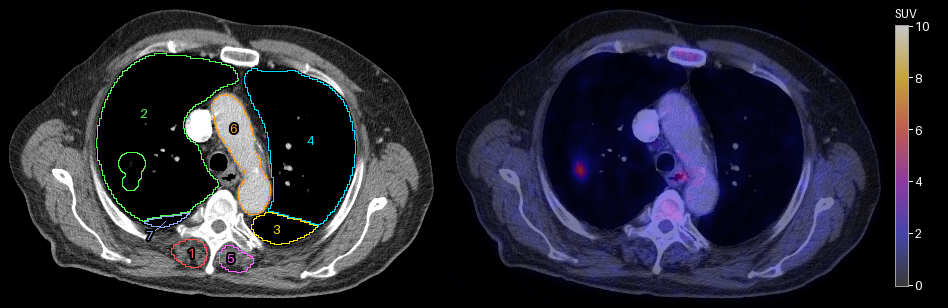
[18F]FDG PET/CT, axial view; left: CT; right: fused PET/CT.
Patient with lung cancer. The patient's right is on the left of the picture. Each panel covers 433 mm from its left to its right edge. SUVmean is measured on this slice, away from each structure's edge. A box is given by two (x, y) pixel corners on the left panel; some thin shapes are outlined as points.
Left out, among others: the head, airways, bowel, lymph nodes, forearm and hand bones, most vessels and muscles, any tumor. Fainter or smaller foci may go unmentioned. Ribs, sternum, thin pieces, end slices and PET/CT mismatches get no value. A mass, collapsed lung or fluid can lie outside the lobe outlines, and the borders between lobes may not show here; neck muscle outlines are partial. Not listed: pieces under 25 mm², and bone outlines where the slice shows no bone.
The slice passes through the chest.
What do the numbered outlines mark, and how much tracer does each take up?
1: right deep back muscles, SUVmean about 1.0
2: right upper lobe, SUVmean about 0.5
3: left lower lobe, SUVmean about 0.4
4: left upper lobe, SUVmean about 0.5
5: left deep back muscles, SUVmean about 1.1
6: aorta, SUVmean about 1.9
7: right lower lobe
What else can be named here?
Left scapula: outline (381, 197) (385, 199) (385, 204) (371, 213) (361, 241) (345, 257) (340, 258) (335, 263) (335, 272) (333, 274) (328, 276) (301, 275) (304, 271) (316, 271) (325, 267) (343, 253) (347, 253) (359, 240) (364, 230) (370, 202) (375, 198)
Right scapula: outline (54, 169) (64, 170) (70, 175) (75, 211) (80, 219) (106, 248) (129, 260) (101, 255) (101, 244) (75, 216) (72, 193) (66, 184) (55, 177); SUVmean about 1.0
Sternum: (221, 47)-(258, 67)
Vertebrae (parts of two levels): (218, 190)-(235, 207) and outline (216, 193) (220, 193) (226, 198) (221, 195) (218, 198) (218, 201) (235, 216) (233, 219) (233, 227) (249, 242) (250, 251) (244, 251) (233, 241) (225, 241) (217, 248) (217, 251) (213, 255) (212, 271) (208, 272) (207, 265) (211, 257) (210, 245) (208, 242) (198, 235) (193, 235) (192, 237) (182, 237) (181, 235) (187, 228) (198, 227) (204, 223) (205, 208) (207, 207) (208, 201); SUVmean about 2.0
Right ribs: (141, 50)-(146, 55) and outline (91, 167) (113, 206) (147, 238) (127, 231) (111, 218) (97, 192) and (191, 208)-(202, 220)
Left ribs: outline (304, 65) (312, 65) (312, 67) (330, 77) (340, 88) (343, 95) (325, 81) (302, 72) and outline (359, 161) (361, 178) (354, 201) (334, 231) (322, 238) (327, 234) (328, 225) (347, 197) and (237, 214)-(262, 248)
A focus of increased uptake lies in the right lung field, in or next to the right upper lobe, at (128, 163)-(138, 176); peak SUV 6.1 in this picture.